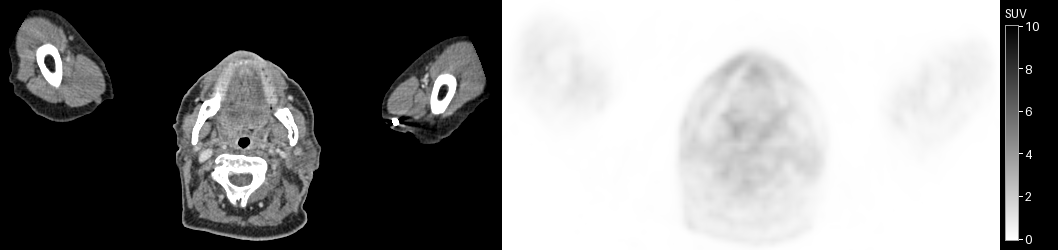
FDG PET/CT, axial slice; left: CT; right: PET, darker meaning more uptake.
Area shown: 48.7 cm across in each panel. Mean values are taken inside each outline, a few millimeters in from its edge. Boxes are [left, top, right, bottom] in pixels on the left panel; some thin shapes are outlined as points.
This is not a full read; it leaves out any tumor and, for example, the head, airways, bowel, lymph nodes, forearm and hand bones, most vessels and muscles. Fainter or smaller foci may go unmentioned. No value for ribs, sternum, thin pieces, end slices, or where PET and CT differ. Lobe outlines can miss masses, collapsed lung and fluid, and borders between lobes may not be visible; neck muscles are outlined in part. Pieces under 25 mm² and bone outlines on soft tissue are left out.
Level of the upper cervical spine.
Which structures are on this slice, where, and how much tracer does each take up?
[{"structure": "left humerus", "location": "[431, 73, 455, 114]", "uptake": "SUVmean 0.5"}, {"structure": "right humerus", "location": "[37, 43, 61, 88]", "uptake": "SUVmean 0.6"}, {"structure": "cervical vertebra", "location": "[212, 155, 266, 205]", "uptake": "SUVmean 1.9"}]